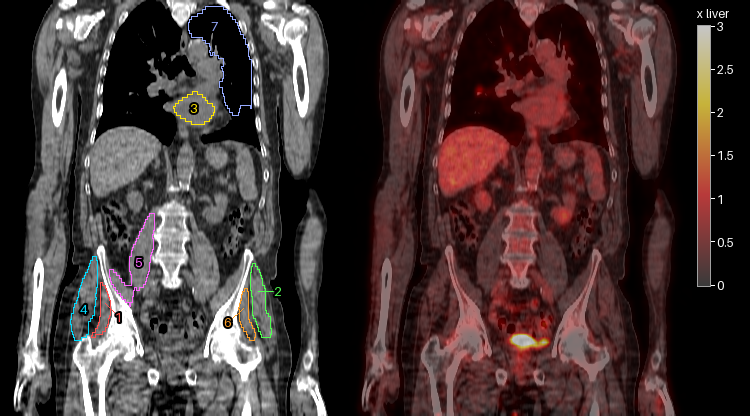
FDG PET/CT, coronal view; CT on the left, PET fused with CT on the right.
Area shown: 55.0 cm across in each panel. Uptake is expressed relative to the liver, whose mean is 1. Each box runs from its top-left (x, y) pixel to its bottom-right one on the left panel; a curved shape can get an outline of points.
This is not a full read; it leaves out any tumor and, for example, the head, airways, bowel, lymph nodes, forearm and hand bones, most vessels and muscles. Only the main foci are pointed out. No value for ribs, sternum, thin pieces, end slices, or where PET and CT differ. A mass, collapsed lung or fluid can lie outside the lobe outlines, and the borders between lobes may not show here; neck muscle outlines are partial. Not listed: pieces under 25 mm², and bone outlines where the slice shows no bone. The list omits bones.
The plane lies in the middle of the trunk.
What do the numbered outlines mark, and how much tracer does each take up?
1: right gluteus minimus, mean uptake 0.3 times the liver's
2: left gluteus medius, mean uptake 0.3 times the liver's
3: left atrium, mean uptake 0.8 times the liver's
4: right gluteus medius, mean uptake 0.3 times the liver's
5: right iliopsoas, mean uptake 0.3 times the liver's
6: left gluteus minimus, mean uptake 0.3 times the liver's
7: left upper lobe, mean uptake 0.2 times the liver's
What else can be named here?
Left adrenal gland: (201, 169) to (207, 174)
Right adrenal gland: (152, 156) to (160, 168)
Urinary bladder: (172, 338) to (186, 343)
Left kidney: (203, 194) to (227, 224); mean uptake 1.0 times the liver's
Right kidney: (126, 185) to (142, 212); mean uptake 0.9 times the liver's
Liver: (89, 125) to (160, 196); mean uptake on this slice 1.1 times the whole liver's mean
Left lower lobe: (202, 106) to (260, 149); mean uptake 0.2 times the liver's
Right lower lobe: (95, 97) to (175, 143); mean uptake 0.2 times the liver's
Right middle lobe: (104, 84) to (147, 99)
Right upper lobe: (104, 0) to (180, 93); mean uptake 0.2 times the liver's
Pancreas: (228, 185) to (235, 190)
Spleen: (224, 141) to (257, 199); mean uptake 0.6 times the liver's
Stomach: (205, 147) to (227, 168); mean uptake 0.6 times the liver's
Aorta: (178, 141) to (193, 187) and (189, 41) to (207, 55); mean uptake 0.7 times the liver's
Left iliac vein: outline (181, 269) (187, 269) (193, 275) (196, 284) (199, 285) (204, 294) (204, 302) (200, 302) (194, 288) (188, 284)
Right iliac vein: (144, 269) to (154, 293)
Portal and splenic vein: (219, 178) to (227, 184)
Pulmonary artery: (198, 59) to (214, 77) and (157, 81) to (173, 90); mean uptake 0.7 times the liver's
Left iliopsoas: (191, 225) to (242, 309) and (238, 375) to (241, 381); mean uptake 0.2 times the liver's
On PET there is increased uptake at (163, 335) to (188, 346), in or next to the urinary bladder (peak above 3 times the liver's mean, the top of the scale).
There is also increased uptake at (191, 341) to (199, 343) (peak above 3 times the liver's mean, the top of the scale).